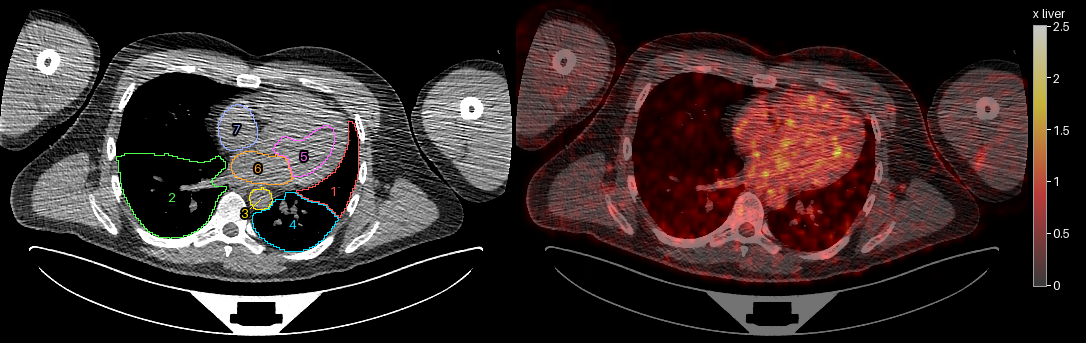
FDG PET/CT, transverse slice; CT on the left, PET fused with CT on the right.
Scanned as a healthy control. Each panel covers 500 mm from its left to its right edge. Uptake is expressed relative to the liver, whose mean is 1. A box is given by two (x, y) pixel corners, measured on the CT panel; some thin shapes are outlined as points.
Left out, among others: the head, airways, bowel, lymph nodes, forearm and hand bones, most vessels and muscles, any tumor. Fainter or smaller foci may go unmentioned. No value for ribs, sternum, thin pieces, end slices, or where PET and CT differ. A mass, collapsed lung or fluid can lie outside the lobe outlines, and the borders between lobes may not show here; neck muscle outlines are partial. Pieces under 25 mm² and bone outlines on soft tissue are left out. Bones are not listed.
Chest.
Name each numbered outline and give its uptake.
1: left upper lobe, mean uptake 0.4 times the liver's
2: right lower lobe, mean uptake 0.4 times the liver's
3: aorta, mean uptake 0.9 times the liver's
4: left lower lobe, mean uptake 0.5 times the liver's
5: left ventricle, mean uptake 1.0 times the liver's
6: left atrium, mean uptake 1.0 times the liver's
7: right atrium, mean uptake 0.8 times the liver's
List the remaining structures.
Right middle lobe: (116, 73)-(238, 161); mean uptake 0.2 times the liver's
Myocardium: outline (324, 113) (334, 114) (342, 120) (347, 133) (344, 153) (327, 175) (316, 183) (300, 186) (292, 179) (313, 173) (331, 155) (335, 143) (334, 128) (323, 124) (302, 139) (284, 135) (284, 131); mean uptake 0.8 times the liver's
Right ventricle: (251, 91)-(325, 130); mean uptake 0.8 times the liver's
Left deep back muscles: (232, 247)-(270, 269); mean uptake 0.2 times the liver's
Right deep back muscles: (189, 242)-(223, 260); mean uptake 0.2 times the liver's